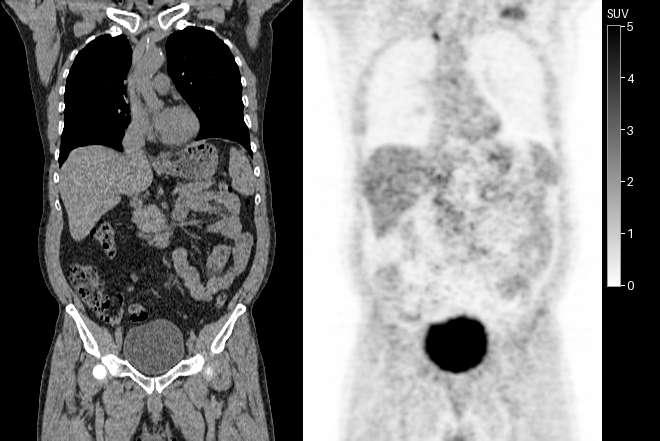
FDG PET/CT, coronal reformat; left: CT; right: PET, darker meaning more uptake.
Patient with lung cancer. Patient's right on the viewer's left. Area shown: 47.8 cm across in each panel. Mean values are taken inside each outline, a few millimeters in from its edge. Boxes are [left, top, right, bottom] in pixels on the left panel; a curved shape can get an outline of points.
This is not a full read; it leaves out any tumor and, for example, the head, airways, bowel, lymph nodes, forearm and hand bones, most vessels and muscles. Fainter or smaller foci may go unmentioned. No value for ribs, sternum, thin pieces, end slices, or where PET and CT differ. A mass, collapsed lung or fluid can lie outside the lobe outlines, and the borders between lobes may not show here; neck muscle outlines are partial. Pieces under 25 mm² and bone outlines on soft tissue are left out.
The plane lies in the middle of the trunk.
On this slice:
Urinary bladder: [123, 319, 183, 372]; peak over SUV 5, where the scale ends
Liver: [59, 144, 152, 241]; SUVmean about 1.9
Left lower lobe: [196, 118, 252, 155]; SUVmean about 0.2
Right lower lobe: [58, 126, 123, 164]; SUVmean about 0.3
Right middle lobe: [63, 99, 130, 128]; SUVmean about 0.4
Left upper lobe: [166, 26, 242, 128]; SUVmean about 0.3
Right upper lobe: [65, 36, 130, 115]; SUVmean about 0.3
Pancreas: [131, 205, 161, 234] and [178, 182, 212, 196]; SUVmean about 1.8
Spleen: [228, 148, 253, 194]; SUVmean about 1.5
Stomach: [160, 141, 217, 181]; SUVmean about 1.4
Myocardium: outline 176,105 186,105 192,109 200,120 200,127 198,132 187,142 165,143 160,140 159,133 169,139 179,139 192,130 192,118 188,113 175,110; SUVmean about 1.2
Left atrium: [154, 109, 172, 130]; SUVmean about 1.5
Right atrium: [129, 109, 151, 138]; SUVmean about 1.2
Left ventricle: [160, 109, 192, 138]; SUVmean about 1.4
Aorta: [135, 49, 163, 110]; SUVmean about 1.4
Left external iliac artery: [190, 330, 194, 339]
Right iliac artery: [115, 327, 120, 337]
Left external iliac vein: [187, 338, 193, 352]
Right external iliac vein: [115, 332, 121, 348]
Inferior vena cava: [122, 129, 144, 170]; SUVmean about 1.3
Portal and splenic vein: [121, 190, 132, 194] and [173, 188, 178, 194]
Pulmonary artery: [151, 73, 169, 93]; SUVmean about 1.3
Left gluteus medius: [241, 340, 248, 350]
Left gluteus minimus: [228, 319, 244, 359]; SUVmean about 1.1
Right gluteus minimus: [68, 319, 79, 354]; SUVmean about 1.1
Left iliopsoas: [194, 312, 231, 352] and [211, 370, 229, 389]; SUVmean about 1.1
Right iliopsoas: [84, 317, 114, 352] and [77, 379, 97, 402]; SUVmean about 1.1
Left hip bone: outline 197,353 203,357 203,363 199,371 191,374 178,374 159,393 156,389 156,377 168,372 180,360 193,357; SUVmean about 1.4
Left ilium: outline 239,302 243,304 245,309 231,325 231,331 224,340 222,350 214,354 211,350 211,345 218,332 231,318 232,312; SUVmean about 1.6
Right ilium, acetabulum and pubic bone: outline 70,302 97,345 99,356 114,355 122,360 127,360 137,372 152,379 153,387 150,393 147,393 145,388 135,382 128,374 115,376 101,361 100,357 87,352 77,329 76,321 65,309 65,306; SUVmean about 1.5
Left clavicle: [158, 2, 188, 27]; SUVmean about 1.1
Right clavicle: [107, 8, 138, 31]; SUVmean about 1.4
Left femur: [205, 366, 212, 374]
Right femur: [92, 364, 106, 378]
Right ribs: [106, 26, 120, 35] and [85, 36, 93, 42] and [70, 51, 76, 59] and [63, 69, 67, 76] and [60, 86, 64, 93] and [59, 103, 64, 112] and [59, 122, 62, 134] and [56, 150, 58, 159] and [53, 173, 57, 181] and [56, 201, 59, 209]
Left ribs: [176, 21, 194, 29] and [204, 26, 214, 31] and [225, 39, 231, 48] and [235, 56, 240, 65] and [240, 77, 245, 85] and [242, 96, 247, 106] and [244, 114, 250, 127] and [251, 143, 255, 151] and [254, 167, 258, 175] and [255, 195, 259, 204]
Focal uptake in the chest, right of the midline, next to the right clavicle, at [130, 34, 135, 40]: peak SUV 4.2 in this picture. A focus of increased uptake lies in the lower neck or upper chest, left of the midline, at [199, 9, 219, 16]; peak SUV 3.6 in this picture.